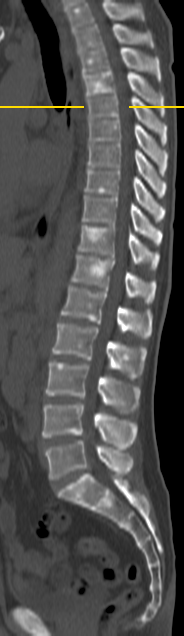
Sagittal CT along the spine; the yellow line, broken over the vertebra, marks the level of the next picture.
Level: T6.
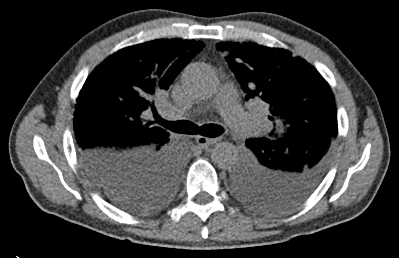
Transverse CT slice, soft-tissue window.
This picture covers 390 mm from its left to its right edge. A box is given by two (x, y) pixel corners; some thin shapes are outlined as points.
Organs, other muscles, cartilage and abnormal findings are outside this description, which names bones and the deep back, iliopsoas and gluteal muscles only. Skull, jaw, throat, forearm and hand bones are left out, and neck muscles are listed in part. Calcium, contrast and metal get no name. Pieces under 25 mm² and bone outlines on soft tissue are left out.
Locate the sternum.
At (187, 25)-(224, 38).
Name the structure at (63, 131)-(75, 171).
Right 5th rib.
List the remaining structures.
Right 6th rib: outline (94, 197) (98, 197) (108, 205) (129, 214) (138, 222) (117, 221) (100, 208)
Left scapula: outline (368, 144) (370, 146) (369, 155) (363, 167) (354, 172) (345, 189) (336, 198) (331, 199) (342, 187) (348, 170) (360, 160)
Left 6th rib: outline (333, 169) (332, 179) (318, 201) (298, 216) (288, 219) (304, 210) (308, 198)
Left 5th rib: (337, 109)-(347, 136)
Right 3rd rib: (113, 32)-(141, 51)
Right deep back muscles: (165, 214)-(199, 236)
Right scapula: outline (35, 136) (42, 140) (48, 158) (61, 172) (66, 184) (78, 193) (78, 197) (64, 186) (53, 166) (38, 157) (34, 149)
Left deep back muscles: (210, 214)-(247, 236)
T6 vertebra: (171, 160)-(224, 221)
Left 3rd rib: (266, 35)-(279, 45)
Left 4th rib: (316, 63)-(335, 87)
Part of T5: (201, 226)-(207, 238)
Right 4th rib: (71, 69)-(87, 99)